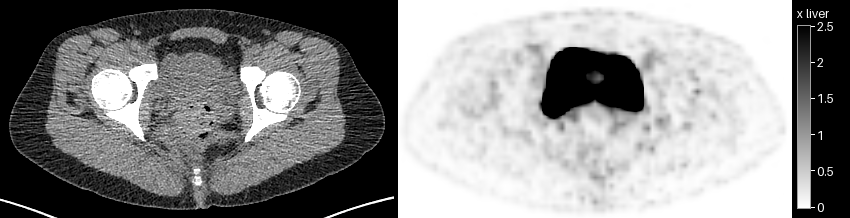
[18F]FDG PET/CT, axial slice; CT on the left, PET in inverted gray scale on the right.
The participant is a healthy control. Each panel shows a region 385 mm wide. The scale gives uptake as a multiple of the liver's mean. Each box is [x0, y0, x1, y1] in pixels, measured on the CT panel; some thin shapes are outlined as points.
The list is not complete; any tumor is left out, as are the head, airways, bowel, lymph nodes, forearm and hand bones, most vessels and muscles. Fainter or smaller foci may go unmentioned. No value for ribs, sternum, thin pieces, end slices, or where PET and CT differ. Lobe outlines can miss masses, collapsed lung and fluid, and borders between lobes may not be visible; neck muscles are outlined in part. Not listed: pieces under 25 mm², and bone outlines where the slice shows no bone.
Pelvis.
Left femoral artery: [253, 44, 262, 52]. Right femoral artery at [130, 41, 138, 49]. The left external iliac or femoral vein is at [243, 48, 254, 63]. The right femoral vein is at [138, 47, 146, 56]. Left gluteus maximus, [213, 108, 342, 192], mean uptake 0.2 times the liver's. Right gluteus maximus [49, 111, 178, 195]: mean uptake 0.2 times the liver's. The left gluteus medius is at [307, 64, 334, 118], mean uptake 0.2 times the liver's. Right gluteus medius [53, 65, 74, 110]: mean uptake 0.3 times the liver's. Left gluteus minimus at [300, 62, 315, 112]. Right gluteus minimus: [70, 84, 81, 101]. Left iliopsoas, [255, 42, 289, 69], mean uptake 0.4 times the liver's. The right iliopsoas is at [106, 42, 134, 63], mean uptake 0.4 times the liver's. Left hip bone around the acetabulum outline 241,67 257,67 265,73 254,88 258,107 285,111 285,118 259,130 248,141 246,134 252,127 253,108 249,91 239,75: mean uptake 0.6 times the liver's. Right hip bone around the acetabulum, outline 144,64 157,65 157,78 149,81 143,90 137,114 138,126 143,133 139,138 107,113 112,108 125,107 135,98 138,87 130,78 130,70, mean uptake 0.4 times the liver's. Coccyx or lowest sacrum at [193, 170, 200, 184]. The left femur is at [260, 71, 300, 113], mean uptake 0.3 times the liver's. The right femur is at [91, 69, 131, 110], mean uptake 0.3 times the liver's.
There is also increased uptake at [142, 47, 245, 118] (peak above 2.5 times the liver's mean, the top of the scale).